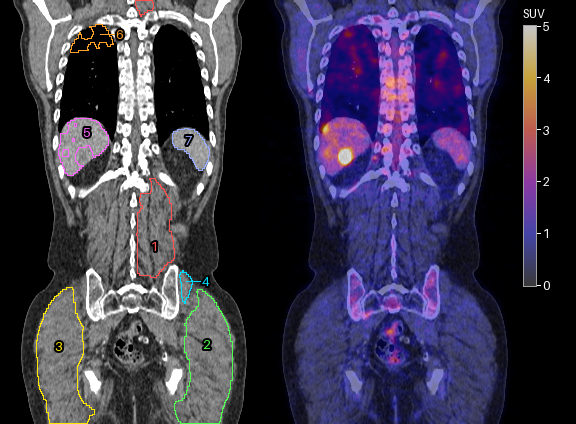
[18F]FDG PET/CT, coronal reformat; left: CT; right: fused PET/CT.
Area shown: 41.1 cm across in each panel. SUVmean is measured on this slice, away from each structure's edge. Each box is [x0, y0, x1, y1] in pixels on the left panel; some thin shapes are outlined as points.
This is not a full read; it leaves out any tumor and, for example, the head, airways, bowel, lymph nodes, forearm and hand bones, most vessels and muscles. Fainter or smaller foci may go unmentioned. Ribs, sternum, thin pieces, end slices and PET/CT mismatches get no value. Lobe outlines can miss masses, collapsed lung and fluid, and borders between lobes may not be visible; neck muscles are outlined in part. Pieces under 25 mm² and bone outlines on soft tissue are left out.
The plane lies in the back part of the trunk.
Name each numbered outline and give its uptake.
1: left paraspinal muscles, mean SUV 0.7
2: left gluteus maximus, mean SUV 0.5
3: right gluteus maximus, mean SUV 0.5
4: left gluteus medius
5: liver, mean SUV 2.1
6: upper lobe of the right lung, mean SUV 1.4
7: spleen, mean SUV 1.9
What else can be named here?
Lower lobe of the left lung: [153, 30, 208, 143]; mean SUV 1.1
Lower lobe of the right lung: [59, 43, 117, 140]; mean SUV 1.1
Upper lobe of the left lung: outline 166,24 171,24 172,26 174,26 175,28 177,28 178,30 181,30 181,31 183,32 183,33 185,34 186,36 188,36 189,40 188,38 184,38 183,37 181,37 180,35 177,35 177,34 175,33 174,31 172,31 171,29 159,29 158,31 159,28 160,28 161,26 165,26
Right paraspinal muscles: [88, 191, 129, 284] and [107, 0, 126, 16]; mean SUV 0.7
Right gluteus medius: [79, 278, 83, 290]
Left iliac bone: [162, 265, 178, 318]; mean SUV 1.6
Left ischium: [166, 368, 182, 393]; mean SUV 0.7
Left pelvic bone: [162, 351, 167, 361]
Right iliac bone: [85, 268, 103, 320]; mean SUV 1.6
Right ischium: [85, 370, 100, 393]; mean SUV 0.5
Sacrum: [100, 283, 164, 318]; mean SUV 1.1
Left scapula: outline 218,0 229,1 223,6 211,24 211,35 214,39 217,60 216,83 212,83 216,62 209,26 207,23 194,18 194,13 202,19 210,19; mean SUV 0.7
Right scapula: outline 32,0 43,0 51,19 61,19 62,17 64,19 69,17 70,19 55,24 48,43 47,72 48,80 51,84 50,89 46,85 45,60 51,26; mean SUV 0.6
Vertebrae (parts of 17 levels): [127, 0, 133, 3] and [126, 8, 136, 16] and [110, 11, 155, 29] and [121, 28, 128, 38] and [137, 28, 147, 38] and [123, 45, 129, 59] and [138, 45, 143, 57] and [122, 60, 131, 74] and [136, 60, 145, 74] and [122, 75, 147, 91] and [123, 92, 149, 106] and [123, 109, 133, 121] and [138, 109, 147, 121] and [122, 124, 130, 136] and [141, 124, 147, 136] and [120, 139, 130, 162] and [139, 141, 150, 164] and [120, 158, 143, 190] and [142, 159, 149, 175] and [120, 182, 124, 192] and [143, 184, 147, 190] and [130, 193, 136, 205] and [130, 214, 135, 226] and [129, 235, 135, 249] and [130, 253, 133, 265] and [130, 268, 135, 277]; mean SUV 2.1
Right ribs: [98, 15, 109, 23] and [67, 26, 79, 38] and [112, 30, 119, 37] and [62, 43, 68, 53] and [117, 43, 122, 52] and [118, 56, 122, 68] and [59, 58, 65, 68] and [119, 73, 122, 83] and [56, 75, 61, 85] and [120, 88, 122, 98] and [55, 90, 61, 102] and [118, 103, 122, 113] and [54, 111, 59, 123] and [117, 122, 120, 132] and [53, 137, 57, 149] and [113, 143, 119, 153] and [58, 167, 62, 177] and [99, 171, 116, 181] and [68, 186, 73, 198] and [78, 189, 88, 196]
Left ribs: outline 158,11 173,11 174,13 179,13 185,17 190,24 190,27 188,23 177,20 176,18 165,18 164,16 159,16 and [149, 26, 157, 33] and [191, 32, 200, 46] and [145, 41, 151, 52] and [197, 51, 204, 61] and [144, 54, 149, 65] and [201, 69, 207, 80] and [147, 69, 150, 82] and [205, 86, 209, 98] and [148, 88, 152, 98] and [149, 103, 153, 113] and [207, 105, 212, 117] and [149, 122, 154, 132] and [210, 133, 214, 145] and [151, 144, 158, 153] and [207, 163, 211, 175] and [158, 173, 171, 183] and [198, 184, 202, 194]
Focal uptake in the chest, right of the midline, next to the liver and the lower lobe of the right lung, at [62, 126, 65, 130]: SUV up to 4.5 here.
There is also increased uptake at [77, 148, 90, 164] (peak above the display maximum of SUV 5).